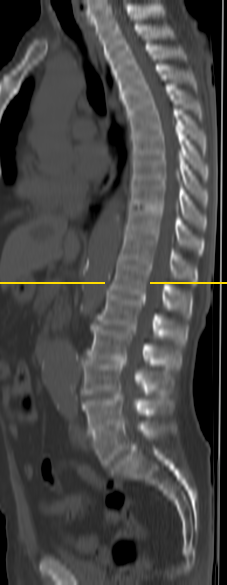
Sagittal CT along the spine; the yellow line, broken over the vertebra, marks the level of the next picture.
The line crosses the T12 vertebral body.
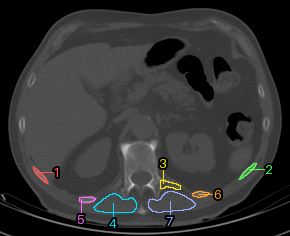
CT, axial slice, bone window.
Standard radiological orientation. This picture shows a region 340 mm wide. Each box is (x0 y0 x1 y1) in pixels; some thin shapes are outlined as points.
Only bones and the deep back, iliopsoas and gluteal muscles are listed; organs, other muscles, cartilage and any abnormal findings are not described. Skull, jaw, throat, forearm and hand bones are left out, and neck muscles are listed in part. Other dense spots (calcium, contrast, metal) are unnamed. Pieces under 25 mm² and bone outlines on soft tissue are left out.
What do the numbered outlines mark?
1: right 10th rib
2: left 10th rib
3: left 12th rib
4: right deep back muscles
5: right 11th rib
6: left 11th rib
7: left deep back muscles
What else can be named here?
Part of T11: (138 207 144 213)
T12 vertebra: (121 141 177 197)
Left 8th rib: (258 84 263 96)
Left 9th rib: (263 117 268 130)
Right 8th rib: (28 72 34 87)
Right 9th rib: (19 116 24 132)